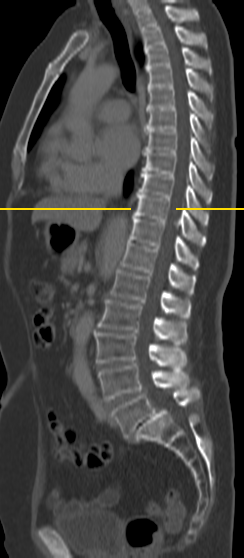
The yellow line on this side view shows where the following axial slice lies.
The slice is at T10.
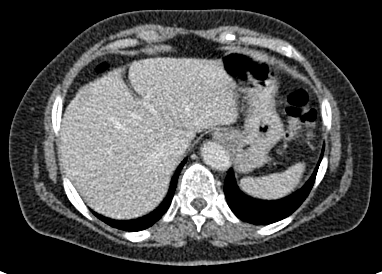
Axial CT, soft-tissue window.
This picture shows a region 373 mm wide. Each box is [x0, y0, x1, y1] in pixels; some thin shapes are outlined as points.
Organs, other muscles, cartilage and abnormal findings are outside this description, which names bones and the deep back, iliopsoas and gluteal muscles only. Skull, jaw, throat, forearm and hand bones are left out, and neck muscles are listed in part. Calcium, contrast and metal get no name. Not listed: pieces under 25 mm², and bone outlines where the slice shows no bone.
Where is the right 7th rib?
At [53, 96, 61, 131].
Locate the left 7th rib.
At [322, 99, 330, 126].
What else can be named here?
Right deep back muscles: [156, 219, 195, 241]
Right 10th rib: [164, 196, 179, 220]
Right 8th rib: outline 63,178 70,182 89,217 83,214 70,200 63,186
T10 vertebra: [179, 164, 224, 225]
Right 9th rib: [124, 232, 147, 240]
Left 9th rib: [259, 216, 292, 234]
Part of T9: [193, 216, 204, 231]
Left 8th rib: [316, 158, 327, 183]
Left deep back muscles: [204, 221, 246, 241]
Left 10th rib: [217, 195, 238, 221]